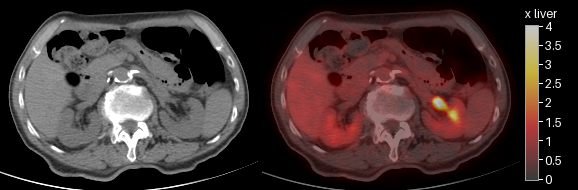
[18F]FDG PET/CT, axial slice; left: CT; right: fused PET/CT.
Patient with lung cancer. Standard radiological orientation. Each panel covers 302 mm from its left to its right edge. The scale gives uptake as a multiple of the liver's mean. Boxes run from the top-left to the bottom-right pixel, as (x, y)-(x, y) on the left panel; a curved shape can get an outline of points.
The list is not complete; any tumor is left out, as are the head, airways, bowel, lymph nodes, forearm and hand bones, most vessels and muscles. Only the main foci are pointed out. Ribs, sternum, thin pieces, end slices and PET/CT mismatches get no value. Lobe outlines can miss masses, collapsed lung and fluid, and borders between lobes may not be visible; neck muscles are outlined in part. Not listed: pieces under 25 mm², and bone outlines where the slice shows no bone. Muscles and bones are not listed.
Abdominal level.
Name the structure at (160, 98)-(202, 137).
Left kidney, mean uptake 1.3 times the liver's.
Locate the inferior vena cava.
At (93, 74)-(105, 91).
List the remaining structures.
Aorta: (111, 67)-(128, 82)
Liver: (24, 52)-(70, 138); mean uptake on this slice 1.0 times the whole liver's mean
Stomach: outline (137, 46) (160, 58) (164, 62) (166, 69) (159, 60) (143, 52) (142, 56) (146, 63) (159, 73) (151, 72) (135, 51) (134, 48)
Pancreas: (91, 56)-(113, 68)
Spleen: (202, 89)-(232, 137); mean uptake 0.7 times the liver's
Right kidney: (57, 108)-(97, 146); mean uptake 1.3 times the liver's
On PET there is increased uptake at (170, 96)-(195, 121), in or next to the left kidney (peak above 4 times the liver's mean, the top of the scale).